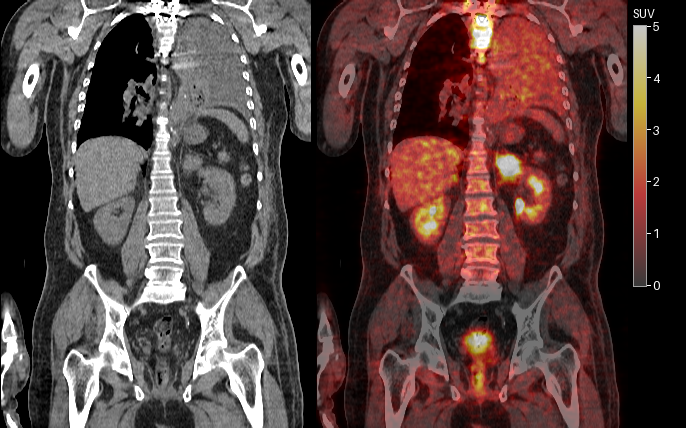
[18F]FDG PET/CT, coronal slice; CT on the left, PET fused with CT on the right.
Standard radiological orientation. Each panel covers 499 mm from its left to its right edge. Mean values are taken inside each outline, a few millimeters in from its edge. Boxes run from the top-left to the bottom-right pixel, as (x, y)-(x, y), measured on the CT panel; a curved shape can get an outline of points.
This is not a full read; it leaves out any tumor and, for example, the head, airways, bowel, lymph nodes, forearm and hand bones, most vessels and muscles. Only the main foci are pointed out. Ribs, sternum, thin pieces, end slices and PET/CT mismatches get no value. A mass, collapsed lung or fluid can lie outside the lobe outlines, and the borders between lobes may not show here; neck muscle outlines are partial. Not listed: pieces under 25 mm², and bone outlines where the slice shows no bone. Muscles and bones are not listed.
The plane lies in the back part of the trunk.
On this slice:
Left kidney: (197, 167)-(235, 224); SUVmean about 2.7
Right kidney: (93, 197)-(134, 243); SUVmean about 2.9
Liver: (75, 137)-(142, 211); SUVmean about 2.0
Right lower lobe: (77, 71)-(151, 145) and (129, 94)-(140, 108) and (141, 69)-(150, 74) and (147, 122)-(150, 127); SUVmean about 0.4
Right upper lobe: (93, 15)-(149, 76) and (144, 49)-(151, 57); SUVmean about 0.5
Pancreas: (218, 152)-(229, 162); SUVmean about 0.9
Spleen: outline (204, 109) (223, 109) (236, 116) (245, 126) (248, 140) (240, 142) (235, 133) (225, 123) (210, 115) (200, 114) (200, 111); SUVmean about 1.3
Stomach: (183, 124)-(206, 144); SUVmean about 1.3
Aorta: (169, 53)-(195, 145); SUVmean about 1.6
Portal and splenic vein: (213, 145)-(217, 147)
On PET there is increased uptake at (199, 199)-(207, 213), (211, 208)-(215, 213) and (213, 176)-(226, 192), in or next to the left kidney (brightest of these: peak over SUV 5, where the scale ends). Increased uptake in or close to the right kidney lies at (105, 210)-(108, 211) and (107, 206)-(120, 234); brightest of these: peak over SUV 5, where the scale ends.
An area of increased uptake lies in the chest, near the midline, next to the spine, covering (153, 13)-(183, 50); peak over SUV 5, where the scale ends. There is a focus of increased uptake in the chest, near the midline, next to the spine (peak SUV 4.2 in this picture), at (165, 54)-(169, 61). There is a focus of increased uptake in the lower neck, right of the midline, next to the spine (peak SUV 3.6 in this picture), at (147, 0)-(154, 10). There is a focus of increased uptake in the chest, left of the midline (peak SUV 2.9 in this picture), at (229, 64)-(232, 67). There is a focus of increased uptake in the chest, left of the midline (peak SUV 2.9 in this picture), at (206, 75)-(210, 78). A focus of increased uptake lies in the lower neck, left of the midline, at (180, 0)-(182, 3); peak SUV 2.8 in this picture. At the edge of a vertebra, degenerative change or muscle can take up FDG; infection, inflammation or a tumor can look the same.
There is also increased uptake at (160, 375)-(162, 378) (peak SUV 4.2 in this picture), outside the named organs. Uptake is also increased at (180, 156)-(203, 175) and (151, 334)-(172, 352) (brightest of these: peak over SUV 5, where the scale ends).